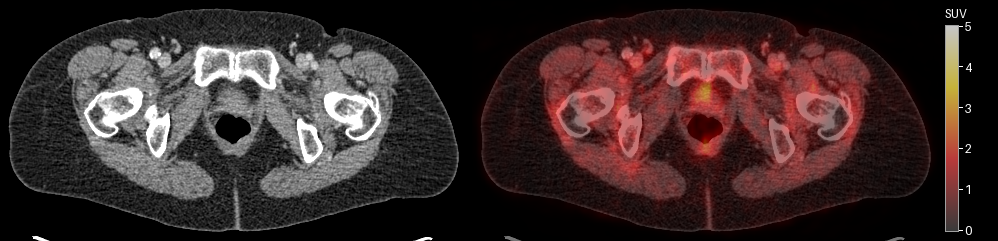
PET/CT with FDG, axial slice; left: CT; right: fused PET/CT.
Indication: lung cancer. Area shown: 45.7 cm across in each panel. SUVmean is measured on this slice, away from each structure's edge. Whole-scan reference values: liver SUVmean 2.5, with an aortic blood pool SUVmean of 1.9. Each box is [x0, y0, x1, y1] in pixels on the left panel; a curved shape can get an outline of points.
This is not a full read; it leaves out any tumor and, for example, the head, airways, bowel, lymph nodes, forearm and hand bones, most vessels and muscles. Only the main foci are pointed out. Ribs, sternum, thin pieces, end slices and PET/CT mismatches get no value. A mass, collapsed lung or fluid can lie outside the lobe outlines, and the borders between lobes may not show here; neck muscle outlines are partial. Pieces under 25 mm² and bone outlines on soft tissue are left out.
Pelvic level.
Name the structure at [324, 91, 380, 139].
Left femur, SUVmean 0.7.
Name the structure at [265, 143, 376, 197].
Left gluteus maximus, SUVmean 0.8.
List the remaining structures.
Right femoral vein: [158, 54, 170, 63]
Right gluteus maximus: [94, 140, 210, 197]; SUVmean 0.9
Right ischium: [146, 114, 168, 156]; SUVmean 1.2
Left pubic bone: [235, 51, 277, 88]; SUVmean 1.3
Left iliopsoas: [318, 60, 347, 86]; SUVmean 1.2
Left ischium: [297, 118, 322, 162]; SUVmean 0.8
Right femur: [84, 87, 142, 136]; SUVmean 0.8
Right iliopsoas: [120, 55, 150, 79]; SUVmean 1.2
Right pubic bone: [194, 46, 233, 86]; SUVmean 1.4
Right femoral artery: [149, 47, 159, 57]
Left femoral vein: [295, 54, 307, 66]